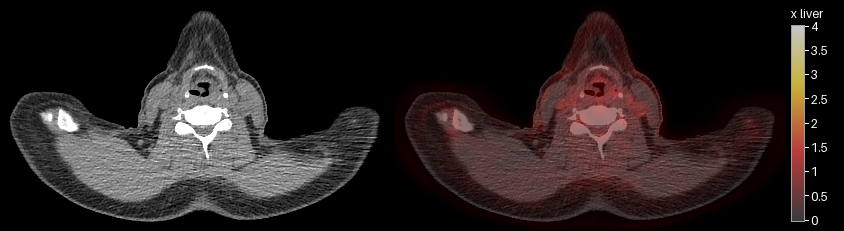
[18F]FDG PET/CT, transverse slice; left: CT; right: fused PET/CT.
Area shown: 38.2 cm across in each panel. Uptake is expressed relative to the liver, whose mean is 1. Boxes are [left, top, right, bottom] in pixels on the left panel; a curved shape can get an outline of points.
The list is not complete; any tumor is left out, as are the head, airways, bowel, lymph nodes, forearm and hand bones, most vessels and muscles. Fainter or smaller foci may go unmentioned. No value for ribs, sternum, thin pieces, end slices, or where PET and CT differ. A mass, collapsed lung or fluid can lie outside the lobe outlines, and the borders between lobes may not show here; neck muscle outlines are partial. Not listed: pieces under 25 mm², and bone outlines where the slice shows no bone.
The slice passes through the middle of the neck.
Outlined structures:
Left deep back muscles (part): [214, 146, 225, 162]
Right deep back muscles (part): [181, 156, 186, 160]
Right clavicle: [58, 111, 77, 129]
Right scapula: [44, 114, 51, 121]
Cervical vertebrae (parts of two levels): [174, 106, 226, 123] and [212, 115, 220, 123] and outline 223,120 230,121 231,126 228,129 218,129 213,139 206,144 208,157 203,143 193,132 185,129 175,131 175,126 183,123 191,127 198,136 208,136; mean uptake 0.6 times the liver's